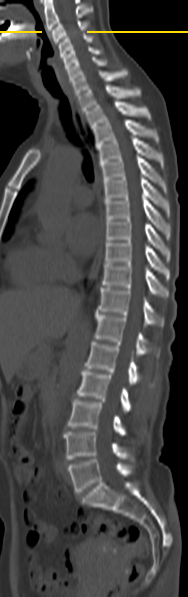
Sagittal CT along the spine; the yellow line, broken over the vertebra, marks the level of the next picture.
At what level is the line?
The slice is at C3.
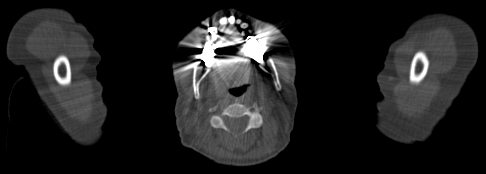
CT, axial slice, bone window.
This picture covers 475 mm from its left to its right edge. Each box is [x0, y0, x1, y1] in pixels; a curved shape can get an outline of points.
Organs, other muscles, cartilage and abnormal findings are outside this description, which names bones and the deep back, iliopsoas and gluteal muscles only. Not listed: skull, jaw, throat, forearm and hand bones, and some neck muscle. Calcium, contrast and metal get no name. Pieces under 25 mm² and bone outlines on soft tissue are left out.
[{"structure": "C3 vertebra", "location": "[213, 103, 262, 132] and [209, 106, 217, 111]"}, {"structure": "part of C4", "location": "[210, 116, 217, 125]"}, {"structure": "left humerus", "location": "[409, 50, 428, 85]"}, {"structure": "right humerus", "location": "[53, 54, 71, 87]"}]